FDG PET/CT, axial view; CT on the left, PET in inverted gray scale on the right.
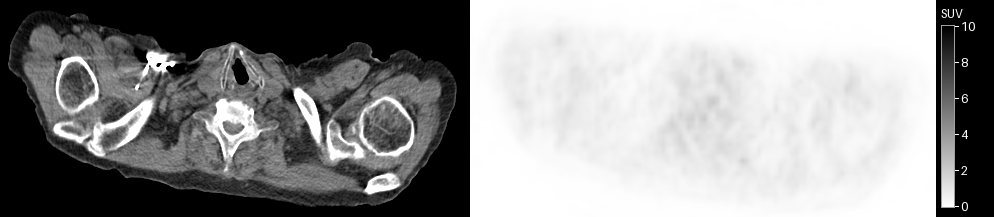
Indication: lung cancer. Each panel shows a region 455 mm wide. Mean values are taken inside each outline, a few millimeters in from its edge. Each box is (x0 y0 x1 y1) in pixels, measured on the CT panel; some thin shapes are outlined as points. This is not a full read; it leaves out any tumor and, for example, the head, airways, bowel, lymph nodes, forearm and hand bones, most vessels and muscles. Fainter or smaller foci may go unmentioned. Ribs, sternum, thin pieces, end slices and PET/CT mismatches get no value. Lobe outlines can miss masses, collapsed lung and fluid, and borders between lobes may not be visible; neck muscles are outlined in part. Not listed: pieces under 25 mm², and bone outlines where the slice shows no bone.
Level of the lower cervical spine.
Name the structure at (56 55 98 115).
Right humerus, SUVmean 0.6.
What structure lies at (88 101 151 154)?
Right clavicle, SUVmean 0.6.
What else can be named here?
Left deep back muscles (part): (235 143 262 173); SUVmean 1.0
Left scapula: (326 124 366 162) and (366 172 399 193); SUVmean 0.5
Left humerus: (359 96 413 157); SUVmean 0.5
Left clavicle: outline 297,89 306,94 315,106 329,161 310,132 295,97; SUVmean 0.7
Right deep back muscles (part): (192 137 217 165); SUVmean 1.0
Vertebrae (parts of two levels): (217 100 245 108) and outline 217,104 228,107 234,114 237,109 251,109 253,120 261,129 269,121 273,121 276,128 263,129 253,139 241,140 231,159 224,159 217,135 209,131 202,119 194,117 195,112 214,117; SUVmean 1.2
Right scapula: (54 115 92 141); SUVmean 0.4